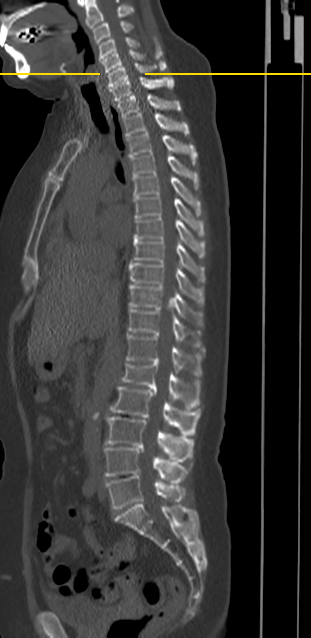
The yellow line on this side view shows where the following axial slice lies.
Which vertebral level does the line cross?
The line crosses the C6 vertebral body.
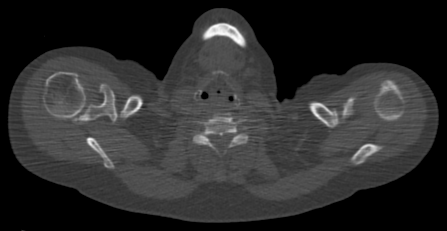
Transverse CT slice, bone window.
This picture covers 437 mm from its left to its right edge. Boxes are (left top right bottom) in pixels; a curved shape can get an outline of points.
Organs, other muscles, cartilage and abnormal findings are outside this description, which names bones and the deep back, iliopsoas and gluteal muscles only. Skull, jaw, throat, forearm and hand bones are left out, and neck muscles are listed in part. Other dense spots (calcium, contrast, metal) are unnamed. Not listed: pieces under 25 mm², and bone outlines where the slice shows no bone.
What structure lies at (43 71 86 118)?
Right humerus.
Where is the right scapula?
At (73 84 118 123) and outline 88,137 93,137 98,141 112,162 113,168 107,167 102,158 86,143 85,140.
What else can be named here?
Part of C7: (232 134 248 140) and (193 135 208 140)
Left scapula: (350 143 383 163) and (338 95 355 126)
Right paraspinal muscles (part): (187 148 214 174)
Right clavicle: (119 95 142 118)
Left humerus: (373 79 404 122)
Left clavicle: (309 101 338 127)
C6: (197 117 245 134) and (195 140 214 148) and (229 140 246 147)
Left paraspinal muscles (part): (229 148 252 176)